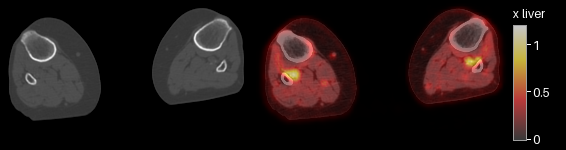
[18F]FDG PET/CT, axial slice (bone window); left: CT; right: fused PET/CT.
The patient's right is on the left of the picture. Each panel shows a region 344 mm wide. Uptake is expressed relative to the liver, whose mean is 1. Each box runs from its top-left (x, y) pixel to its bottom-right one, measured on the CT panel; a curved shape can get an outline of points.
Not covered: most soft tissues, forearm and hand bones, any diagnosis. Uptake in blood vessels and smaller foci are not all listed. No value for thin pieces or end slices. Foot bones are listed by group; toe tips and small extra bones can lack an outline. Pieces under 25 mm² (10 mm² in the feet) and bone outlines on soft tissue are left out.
The slice passes through the lower legs.
Left fibula: (216, 60) to (226, 72). Right fibula: (25, 73) to (36, 85). Left tibia (193, 18) to (231, 51): mean uptake 0.1 times the liver's. The right tibia is at (21, 30) to (56, 62), mean uptake 0.1 times the liver's.